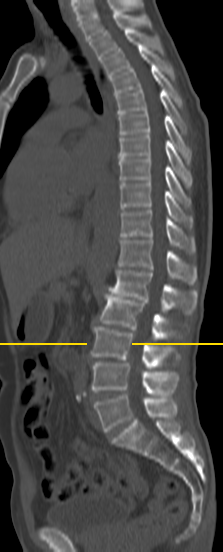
Sagittal CT along the spine; the yellow line, broken over the vertebra, marks the level of the next picture.
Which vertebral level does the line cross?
The line crosses the L3 vertebral body.
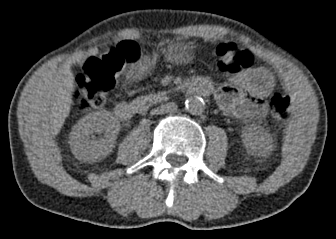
CT, axial slice, soft-tissue window.
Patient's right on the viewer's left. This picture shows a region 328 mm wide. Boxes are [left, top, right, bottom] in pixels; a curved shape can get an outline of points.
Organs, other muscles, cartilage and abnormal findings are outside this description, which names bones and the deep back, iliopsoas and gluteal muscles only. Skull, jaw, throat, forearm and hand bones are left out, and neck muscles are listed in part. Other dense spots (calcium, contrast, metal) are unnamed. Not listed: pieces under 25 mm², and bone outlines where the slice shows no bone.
Anatomy:
- Part of L2: [158, 170, 170, 179] and [166, 194, 171, 205] and [185, 174, 190, 182]
- L3: [128, 117, 222, 182]
- Left paraspinal muscles: [178, 180, 234, 217]
- Right paraspinal muscles: [109, 172, 165, 216]
- Left psoas muscle: [206, 126, 225, 168]
- Right psoas muscle: [117, 121, 148, 162]